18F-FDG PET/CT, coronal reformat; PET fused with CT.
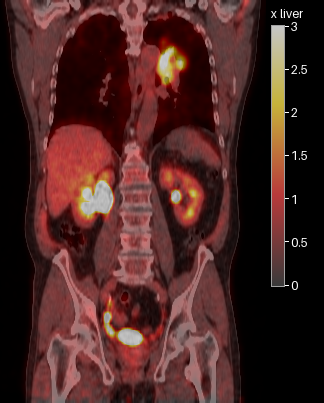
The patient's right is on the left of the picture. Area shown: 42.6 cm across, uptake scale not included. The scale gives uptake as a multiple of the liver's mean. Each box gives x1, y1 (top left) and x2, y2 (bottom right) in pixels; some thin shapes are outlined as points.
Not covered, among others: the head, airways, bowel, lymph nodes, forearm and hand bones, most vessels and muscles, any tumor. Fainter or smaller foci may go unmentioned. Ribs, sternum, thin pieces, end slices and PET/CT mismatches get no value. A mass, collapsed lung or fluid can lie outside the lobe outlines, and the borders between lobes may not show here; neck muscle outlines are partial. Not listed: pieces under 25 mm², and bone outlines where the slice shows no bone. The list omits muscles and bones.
The plane lies in the middle of the trunk.
The right adrenal is at x1=111 y1=159 x2=115 y2=165. Bladder x1=120 y1=331 x2=139 y2=343: peak above the display maximum of 3 x liver. Left kidney x1=159 y1=169 x2=203 y2=224: about 1.3 x liver. The right kidney is at x1=72 y1=178 x2=96 y2=227 and x1=98 y1=172 x2=114 y2=186, about 1.9 x liver. Liver x1=46 y1=125 x2=111 y2=218: mean uptake on this slice 1.0 times the whole liver's mean. The lower lobe of the left lung is at x1=153 y1=75 x2=213 y2=143, about 0.3 x liver. Lower lobe of the right lung, x1=49 y1=59 x2=129 y2=152, about 0.3 x liver. The upper lobe of the left lung is at x1=144 y1=12 x2=209 y2=80, about 0.3 x liver. Upper lobe of the right lung, x1=56 y1=16 x2=125 y2=90, about 0.3 x liver. Spleen x1=166 y1=128 x2=220 y2=168: about 0.5 x liver. Aorta, x1=136 y1=87 x2=156 y2=143 and x1=141 y1=47 x2=159 y2=74, about 0.6 x liver. The left iliac vein is at x1=146 y1=281 x2=166 y2=302. The right iliac vein is at x1=100 y1=278 x2=116 y2=305, about 0.7 x liver.
On PET there is increased uptake at x1=171 y1=191 x2=180 y2=202, x1=188 y1=209 x2=192 y2=215 and x1=190 y1=191 x2=195 y2=196, in or next to the left kidney (highest among them: peak above the display maximum of 3 x liver). On PET there is increased uptake at x1=79 y1=181 x2=113 y2=218, in or next to the right kidney (peak above the display maximum of 3 x liver).
An area of increased uptake lies in the chest, left of the midline, next to the upper lobe of the left lung and the aorta, covering x1=157 y1=47 x2=186 y2=83; peak above the display maximum of 3 x liver.
There is also increased uptake at x1=104 y1=312 x2=114 y2=336 (peak above the display maximum of 3 x liver).